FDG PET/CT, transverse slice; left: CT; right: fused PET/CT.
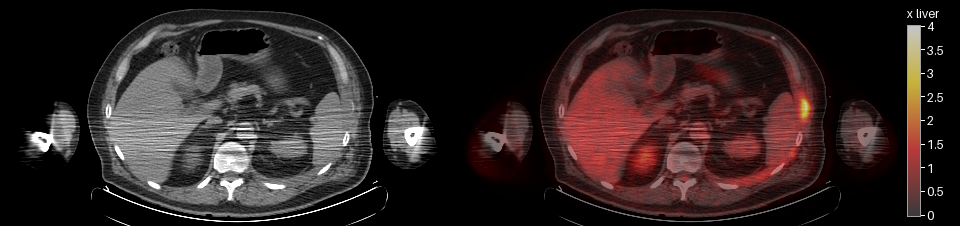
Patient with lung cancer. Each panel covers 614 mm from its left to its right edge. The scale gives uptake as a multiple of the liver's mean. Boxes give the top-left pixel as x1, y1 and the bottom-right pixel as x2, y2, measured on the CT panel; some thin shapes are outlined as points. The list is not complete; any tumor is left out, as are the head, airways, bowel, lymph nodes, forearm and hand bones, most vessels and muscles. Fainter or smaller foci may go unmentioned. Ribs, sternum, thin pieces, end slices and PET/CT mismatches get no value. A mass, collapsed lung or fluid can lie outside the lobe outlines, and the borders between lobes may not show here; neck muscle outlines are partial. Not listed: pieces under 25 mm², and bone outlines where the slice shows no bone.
The slice passes through the abdomen.
Left adrenal gland at x1=262 y1=119 x2=278 y2=126. Gallbladder x1=171 y1=83 x2=192 y2=99: mean uptake 0.5 times the liver's. Left kidney: x1=271 y1=137 x2=305 y2=157. Right kidney x1=186 y1=147 x2=198 y2=164: mean uptake 1.7 times the liver's. Liver x1=111 y1=58 x2=209 y2=182: mean uptake on this slice 1.1 times the whole liver's mean. Pancreas x1=227 y1=83 x2=260 y2=101 and x1=300 y1=98 x2=305 y2=102: mean uptake 0.6 times the liver's. The spleen is at x1=309 y1=92 x2=347 y2=164, mean uptake 0.8 times the liver's. The stomach is at x1=195 y1=27 x2=271 y2=88 and x1=263 y1=66 x2=287 y2=92, mean uptake 0.2 times the liver's. The aorta is at x1=237 y1=123 x2=249 y2=138. Inferior vena cava at x1=206 y1=115 x2=221 y2=124. The portal and splenic vein is at x1=200 y1=100 x2=220 y2=109 and x1=285 y1=101 x2=299 y2=106. Left deep back muscles, x1=235 y1=184 x2=285 y2=204, mean uptake 0.4 times the liver's. Right deep back muscles, x1=178 y1=185 x2=225 y2=202, mean uptake 0.5 times the liver's. The left humerus is at x1=404 y1=127 x2=421 y2=145, mean uptake 0.3 times the liver's. Right humerus at x1=31 y1=132 x2=52 y2=151. Vertebra at x1=214 y1=154 x2=243 y2=172 and x1=221 y1=181 x2=240 y2=199. Right ribs: x1=106 y1=105 x2=110 y2=117 and x1=115 y1=147 x2=123 y2=159 and x1=197 y1=178 x2=209 y2=187 and x1=148 y1=182 x2=159 y2=188. The left ribs are at x1=343 y1=132 x2=348 y2=145 and x1=319 y1=164 x2=330 y2=174 and x1=265 y1=184 x2=284 y2=188.
There is increased uptake at x1=348 y1=98 x2=356 y2=119 (peak uptake 3.4 times the liver's mean).